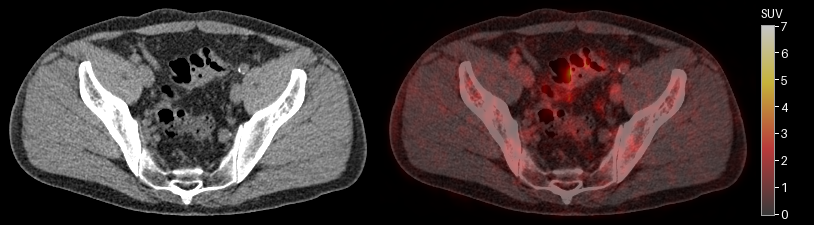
PET/CT with FDG, axial slice; CT on the left, PET fused with CT on the right.
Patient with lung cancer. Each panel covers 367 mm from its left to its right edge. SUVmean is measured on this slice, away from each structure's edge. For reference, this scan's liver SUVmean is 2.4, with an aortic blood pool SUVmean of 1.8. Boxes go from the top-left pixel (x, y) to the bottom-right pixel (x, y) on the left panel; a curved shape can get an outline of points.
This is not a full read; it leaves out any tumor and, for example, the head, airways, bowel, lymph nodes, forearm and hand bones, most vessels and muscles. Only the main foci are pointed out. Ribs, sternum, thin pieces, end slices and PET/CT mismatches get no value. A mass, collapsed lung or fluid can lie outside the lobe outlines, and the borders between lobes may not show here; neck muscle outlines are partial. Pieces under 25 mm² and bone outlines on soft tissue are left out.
The slice passes through the pelvis.
| Structure | Location | Uptake |
|---|---|---|
| left iliac artery | (238, 64) to (247, 74) | - |
| right iliac artery | (130, 53) to (140, 63) | - |
| left iliac vein | (230, 83) to (241, 103) | - |
| right iliac vein | (138, 64) to (153, 86) | - |
| left deep back muscles | (202, 193) to (215, 200) | - |
| right deep back muscles | (161, 192) to (177, 199) | - |
| left gluteus maximus | outline (335, 152) (341, 153) (343, 162) (340, 169) (326, 179) (271, 189) (237, 202) (231, 199) (239, 187) (268, 170) (310, 163) | SUVmean about 0.4 |
| right gluteus maximus | outline (28, 138) (80, 150) (130, 173) (140, 183) (143, 197) (134, 197) (113, 186) (39, 165) (31, 157) | SUVmean about 0.4 |
| left gluteus medius | (270, 75) to (347, 160) | SUVmean about 0.5 |
| right gluteus medius | (25, 69) to (112, 151) | SUVmean about 0.6 |
| left gluteus minimus | outline (313, 72) (326, 75) (317, 106) (303, 122) (281, 129) (304, 102) (307, 79) | SUVmean about 0.6 |
| right gluteus minimus | outline (65, 61) (72, 66) (76, 92) (98, 116) (103, 128) (79, 117) (62, 100) (57, 66) | SUVmean about 0.6 |
| left iliopsoas | (241, 49) to (306, 109) | SUVmean about 0.6 |
| right iliopsoas | (73, 44) to (138, 98) | SUVmean about 0.7 |
| left ilium | outline (295, 69) (303, 70) (306, 75) (301, 105) (275, 130) (263, 154) (238, 182) (238, 152) (245, 124) (254, 113) (282, 94) | SUVmean about 1.1 |
| right ilium | outline (84, 61) (90, 64) (96, 80) (126, 104) (130, 117) (137, 124) (140, 141) (137, 168) (130, 168) (121, 146) (104, 121) (82, 98) (79, 66) | SUVmean about 1.1 |
| sacrum | outline (239, 130) (235, 182) (223, 188) (204, 189) (185, 203) (180, 194) (166, 188) (153, 188) (139, 175) (139, 160) (144, 149) (153, 165) (162, 172) (200, 169) (209, 176) (221, 166) (233, 148) | SUVmean about 0.8 |